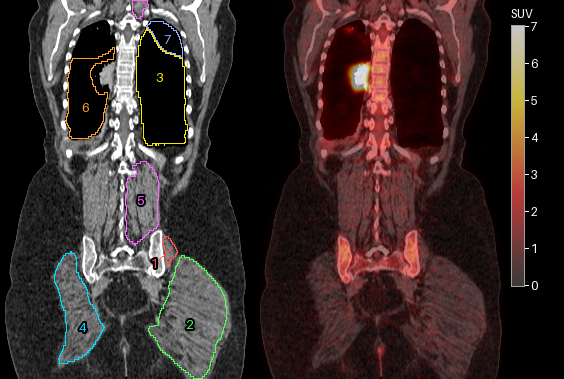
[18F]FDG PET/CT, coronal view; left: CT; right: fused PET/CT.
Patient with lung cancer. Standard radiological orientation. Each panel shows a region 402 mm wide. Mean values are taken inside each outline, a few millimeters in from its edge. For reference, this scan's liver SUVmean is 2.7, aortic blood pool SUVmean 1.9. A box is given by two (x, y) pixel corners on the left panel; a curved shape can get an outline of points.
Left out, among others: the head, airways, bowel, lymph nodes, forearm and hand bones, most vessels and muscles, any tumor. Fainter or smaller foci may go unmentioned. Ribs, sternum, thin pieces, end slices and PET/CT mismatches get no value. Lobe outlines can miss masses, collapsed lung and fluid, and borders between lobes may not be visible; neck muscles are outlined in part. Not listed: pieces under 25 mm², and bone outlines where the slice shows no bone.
The plane lies in the back part of the trunk.
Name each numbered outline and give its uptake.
1: left gluteus medius, SUVmean 0.7
2: left gluteus maximus, SUVmean 0.6
3: left lower lobe, SUVmean 0.5, well below the liver
4: right gluteus maximus, SUVmean 0.6
5: left deep back muscles, SUVmean 0.9
6: right lower lobe, SUVmean 0.8, well below the liver
7: left upper lobe, SUVmean 0.5, well below the liver
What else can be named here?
Right upper lobe: (73, 23)-(113, 57); SUVmean 0.8, well below the liver
Right deep back muscles: (84, 161)-(119, 250) and (108, 0)-(124, 18); SUVmean 0.9
Left ilium: (148, 229)-(163, 277); SUVmean 2.8
Right ilium: (82, 235)-(95, 282); SUVmean 2.8
Sacrum: (94, 246)-(152, 279); SUVmean 1.8
Left scapula: outline (194, 0) (201, 0) (196, 9) (196, 16) (198, 17) (198, 29) (204, 49) (204, 80) (202, 82) (200, 75) (203, 67) (203, 47) (197, 31) (196, 17) (188, 8) (186, 10) (180, 8) (183, 4) (185, 6) (192, 4); SUVmean 1.8
Right scapula: outline (61, 0) (65, 0) (67, 7) (74, 13) (76, 11) (80, 11) (81, 9) (84, 12) (80, 12) (79, 14) (78, 12) (77, 14) (71, 14) (68, 17) (67, 22) (61, 28) (59, 32) (56, 50) (52, 54) (50, 60) (51, 76) (49, 80) (49, 62) (51, 54) (54, 50) (55, 43) (57, 40) (58, 30) (61, 24) (66, 22) (67, 18) (66, 9) (63, 7)
Vertebrae (parts of 16 levels): (126, 6)-(130, 10) and (144, 9)-(147, 14) and (122, 13)-(135, 22) and (115, 23)-(124, 29) and (130, 23)-(140, 29) and (119, 36)-(135, 48) and (118, 51)-(133, 63) and (116, 64)-(133, 74) and (116, 75)-(132, 87) and (115, 90)-(132, 102) and (116, 103)-(120, 113) and (126, 105)-(131, 113) and (114, 118)-(118, 128) and (129, 118)-(132, 128) and (124, 131)-(134, 155) and (111, 133)-(121, 157) and (111, 152)-(114, 158) and (130, 152)-(134, 160) and (118, 161)-(129, 173) and (120, 180)-(123, 190) and (120, 199)-(123, 211) and (119, 218)-(123, 228) and (120, 233)-(121, 239); SUVmean 2.9
Right ribs: (91, 11)-(97, 16) and (108, 21)-(112, 23) and (74, 28)-(78, 35) and (115, 32)-(119, 40) and (69, 41)-(74, 46) and (66, 53)-(70, 59) and (65, 66)-(68, 72) and (63, 83)-(66, 89) and (63, 99)-(66, 108) and (112, 101)-(114, 106) and (109, 120)-(112, 127) and (62, 122)-(64, 128) and (87, 144)-(106, 155) and (66, 150)-(70, 157)
Left ribs: (153, 9)-(176, 22) and (143, 21)-(146, 25) and (181, 32)-(184, 37) and (135, 34)-(139, 40) and (183, 45)-(187, 53) and (185, 60)-(188, 67) and (185, 75)-(190, 82) and (185, 90)-(189, 97) and (133, 101)-(135, 108) and (186, 105)-(190, 113) and (133, 116)-(137, 123) and (188, 128)-(191, 136) and (139, 144)-(154, 157) and (175, 156)-(182, 162)
A focus of increased uptake lies in the right lung field, in or next to the right lower lobe, at (93, 64)-(115, 91); peak above SUV 7, the top of the scale.